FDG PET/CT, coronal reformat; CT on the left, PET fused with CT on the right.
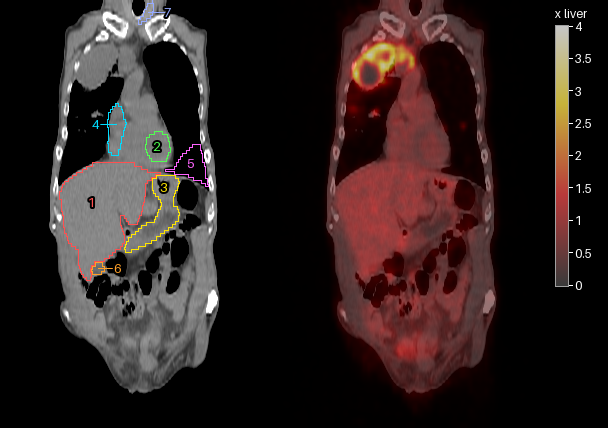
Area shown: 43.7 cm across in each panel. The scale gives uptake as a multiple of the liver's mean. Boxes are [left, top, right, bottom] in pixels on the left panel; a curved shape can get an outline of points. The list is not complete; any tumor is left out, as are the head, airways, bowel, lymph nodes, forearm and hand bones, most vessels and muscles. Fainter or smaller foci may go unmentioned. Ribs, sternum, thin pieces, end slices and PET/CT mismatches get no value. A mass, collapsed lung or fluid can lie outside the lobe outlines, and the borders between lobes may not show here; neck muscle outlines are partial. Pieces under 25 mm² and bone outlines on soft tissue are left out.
The plane lies in the front part of the trunk.
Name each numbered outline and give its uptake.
1: liver, mean uptake on this slice 1.0 times the whole liver's mean
2: left ventricle, about 0.7 x liver
3: stomach with its contents, about 0.7 x liver
4: right atrium, about 0.7 x liver
5: lower lobe of the left lung, about 0.2 x liver
6: gallbladder
7: left lobe of the thyroid
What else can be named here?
Lower lobe of the right lung: outline 98,153 101,153 98,158 95,158 94,161 88,161 87,165 82,165 77,171 72,171 59,183 63,162 71,162 72,159 88,159 89,156 97,156
Upper lobe of the left lung: [144, 44, 199, 161]; about 0.2 x liver
Pancreas: [143, 200, 156, 215]
Right lobe of the thyroid: [123, 0, 137, 24]
Heart muscle: [136, 122, 174, 168]; about 0.5 x liver
Right ventricle: outline 142,106 145,106 146,109 151,109 152,112 156,112 157,124 153,124 152,121 143,121 142,124 138,125 135,146 138,155 143,162 146,162 146,165 135,165 134,161 125,161 124,158 120,158 119,150 121,149 122,137 124,136 127,122 140,122 143,118; about 0.7 x liver
Aorta: [121, 69, 143, 115]; about 0.8 x liver
Pulmonary artery: [140, 94, 157, 111]; about 0.7 x liver
Left iliopsoas muscle: [198, 325, 202, 340]
Left iliac bone: [206, 291, 216, 311]
Right iliac bone: [65, 312, 67, 315]
Left clavicle: [145, 16, 169, 40]; about 0.4 x liver
Right clavicle: [103, 12, 127, 36]; about 0.5 x liver
Right ribs: [96, 31, 105, 40] and [84, 47, 89, 52] and [75, 62, 78, 71] and [68, 84, 71, 93] and [64, 103, 68, 115] and [62, 128, 66, 140] and [56, 147, 61, 161] and [53, 178, 57, 193]
Left ribs: [165, 34, 174, 43] and [181, 47, 185, 52] and [194, 69, 197, 74] and [198, 84, 202, 93] and [198, 106, 202, 118] and [200, 131, 204, 143] and [204, 150, 209, 161] and [209, 175, 212, 190] and [209, 203, 213, 218]
Increased uptake in the chest, right of the midline covers [75, 41, 138, 86] (up to 3.8 x liver). There is a focus of increased uptake in the chest, right of the midline (up to 1.4 x liver), at [90, 87, 94, 90].